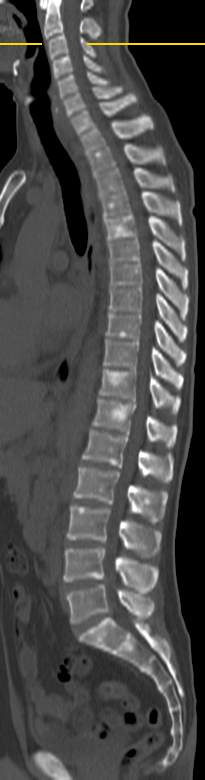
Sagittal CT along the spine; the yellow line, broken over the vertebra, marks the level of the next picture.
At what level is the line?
Level: C3.
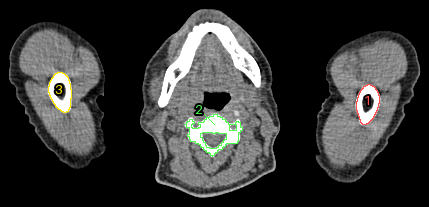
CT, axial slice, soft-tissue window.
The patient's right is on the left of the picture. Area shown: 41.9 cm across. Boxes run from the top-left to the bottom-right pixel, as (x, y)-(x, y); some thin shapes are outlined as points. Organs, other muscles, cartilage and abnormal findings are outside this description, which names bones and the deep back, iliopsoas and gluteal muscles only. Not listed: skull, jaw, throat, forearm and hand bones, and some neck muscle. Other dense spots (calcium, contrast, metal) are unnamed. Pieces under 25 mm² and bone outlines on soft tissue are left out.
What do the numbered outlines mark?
1: left humerus
2: C3
3: right humerus